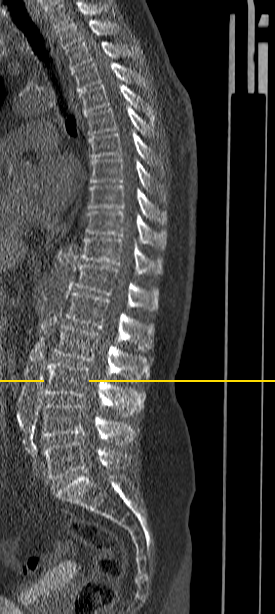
The yellow line on this side view shows where the following axial slice lies.
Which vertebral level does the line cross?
The slice is at L3.
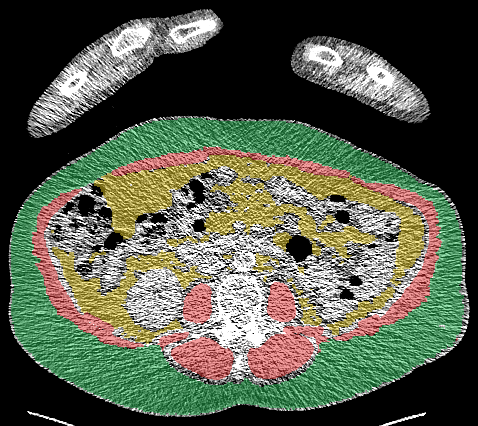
CT, axial slice, soft-tissue window, with three tissues tinted.
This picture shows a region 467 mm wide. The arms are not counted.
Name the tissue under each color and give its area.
Yellow: visceral fat, 178 cm²
Green: subcutaneous fat, 363 cm²
Red: skeletal muscle, 143 cm²